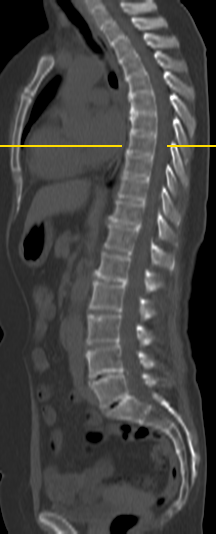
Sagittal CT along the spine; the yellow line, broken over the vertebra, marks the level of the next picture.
The line runs through the body of T8.
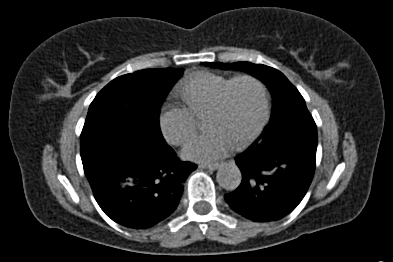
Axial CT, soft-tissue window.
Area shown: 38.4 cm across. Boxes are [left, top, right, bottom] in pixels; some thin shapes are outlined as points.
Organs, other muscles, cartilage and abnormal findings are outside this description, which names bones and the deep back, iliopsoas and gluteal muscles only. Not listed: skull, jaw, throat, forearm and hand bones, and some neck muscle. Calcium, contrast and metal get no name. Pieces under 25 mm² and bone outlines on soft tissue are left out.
Part of T7: [200, 224, 207, 233]. T8 vertebra: outline 195,173 204,173 210,178 214,208 233,218 236,221 234,226 216,219 189,220 172,231 171,221 188,211 188,184. The left 4th rib is at [258, 57, 278, 68]. Left 5th rib at [297, 86, 308, 100]. Left 6th rib: [312, 110, 321, 126]. The left 7th rib is at [316, 146, 321, 166]. The left 8th rib is at [283, 194, 308, 225]. Right 4th rib: [111, 67, 128, 79]. Right 5th rib at [85, 92, 94, 105]. Right 6th rib at [75, 118, 84, 136]. Right 7th rib at [77, 155, 82, 176]. Right 8th rib: [92, 198, 128, 234]. Sternum: [173, 52, 214, 63]. Left scapula at [328, 164, 344, 187]. Right scapula: [58, 176, 77, 201]. Left deep back muscles: [208, 223, 250, 239]. The right deep back muscles are at [162, 224, 199, 242].